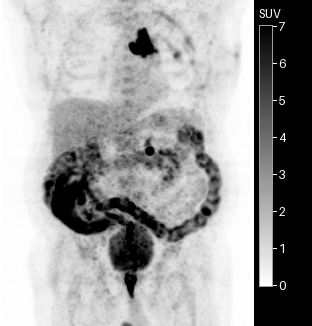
FDG PET maximum intensity projection (MIP), seen from the front, from the shoulders to the upper thighs; darker means more uptake.
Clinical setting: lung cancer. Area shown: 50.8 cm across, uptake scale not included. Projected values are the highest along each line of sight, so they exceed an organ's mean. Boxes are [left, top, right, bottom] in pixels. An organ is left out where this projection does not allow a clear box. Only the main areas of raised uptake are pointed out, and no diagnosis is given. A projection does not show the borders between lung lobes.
| Structure | Location | Uptake |
|---|---|---|
| liver | [49, 97, 153, 168] | around SUV 2.8 as projected |
| left kidney | [150, 143, 185, 191] | peak above the display maximum of SUV 7 |
| right kidney | [74, 146, 105, 194] | peak above the display maximum of SUV 7 |
| bladder | [106, 206, 166, 284] | peak above the display maximum of SUV 7 |
A focus of increased uptake lies over the left adrenal, at [143, 137, 154, 156]; peak above the display maximum of SUV 7. Increased uptake over the aorta covers [127, 26, 159, 59] (peak above the display maximum of SUV 7). A focus of increased uptake lies in the chest, left of the midline, at [172, 50, 180, 59]; SUV up to 5.0 here. A focus of increased uptake lies in the chest, left of the midline, at [185, 37, 191, 45]; SUV up to 3.6 here. Focal uptake in the chest, left of the midline, at [165, 14, 174, 23]: SUV up to 3.5 here. A focus of increased uptake lies in the chest, left of the midline, at [158, 13, 165, 17]; SUV up to 3.3 here.
Further increased uptake at [189, 130, 219, 207], [130, 149, 163, 170] and [176, 124, 195, 143] (brightest of these: peak above the display maximum of SUV 7) lies outside the named organs, though on this projection it may overlap them. There is also increased uptake at [42, 136, 125, 236], [163, 203, 212, 242] and [123, 262, 137, 299] on this projection (brightest of these: peak above the display maximum of SUV 7).